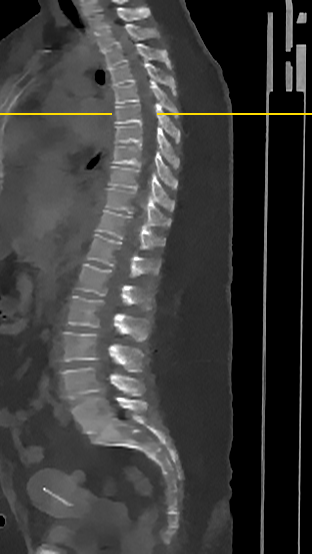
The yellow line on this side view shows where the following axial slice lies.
Level: T6.
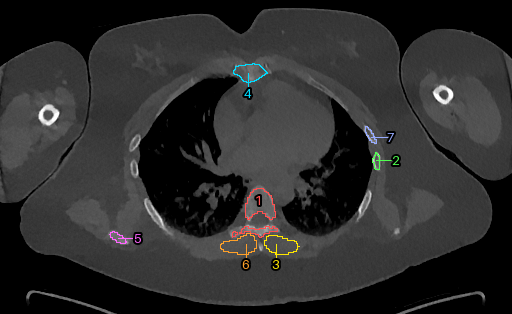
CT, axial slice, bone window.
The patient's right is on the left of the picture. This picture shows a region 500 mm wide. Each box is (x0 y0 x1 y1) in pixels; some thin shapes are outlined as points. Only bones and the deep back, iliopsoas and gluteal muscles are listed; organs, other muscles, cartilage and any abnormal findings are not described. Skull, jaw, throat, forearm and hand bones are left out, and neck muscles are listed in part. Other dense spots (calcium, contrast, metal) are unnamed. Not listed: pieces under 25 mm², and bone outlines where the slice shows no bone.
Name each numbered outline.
1: T6 vertebra
2: left 5th rib
3: left deep back muscles
4: sternum
5: right scapula
6: right deep back muscles
7: left 4th rib
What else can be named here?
Part of T5: (259 244 263 250)
Left 3rd rib: (308 76 347 109)
Left 6th rib: (357 190 371 220)
Right 3rd rib: (155 79 194 117)
Right 4th rib: (129 135 140 151)
Right 5th rib: (131 159 137 177)
Right 6th rib: (144 198 173 235)
Left humerus: (434 83 453 104)
Right humerus: (37 103 59 125)